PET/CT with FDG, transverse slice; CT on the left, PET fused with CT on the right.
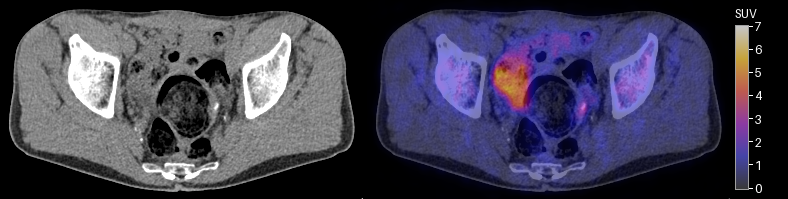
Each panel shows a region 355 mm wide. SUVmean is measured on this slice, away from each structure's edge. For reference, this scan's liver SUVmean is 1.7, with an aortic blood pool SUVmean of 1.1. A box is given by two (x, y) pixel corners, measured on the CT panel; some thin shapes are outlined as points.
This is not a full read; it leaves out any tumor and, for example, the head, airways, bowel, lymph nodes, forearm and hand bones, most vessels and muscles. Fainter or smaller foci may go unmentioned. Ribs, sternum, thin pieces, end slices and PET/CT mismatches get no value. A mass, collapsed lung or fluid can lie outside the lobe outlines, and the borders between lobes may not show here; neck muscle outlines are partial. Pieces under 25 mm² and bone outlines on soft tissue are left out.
The slice passes through the pelvis.
Left external iliac artery at (235, 25)-(247, 40). Right external iliac artery at (110, 22)-(121, 34). Left external iliac vein (225, 39)-(238, 71): SUVmean 0.9, below the liver. Right external iliac vein: (121, 33)-(135, 54). The left gluteus maximus is at outline (333, 110) (337, 112) (338, 132) (329, 143) (317, 148) (282, 152) (237, 174) (222, 174) (224, 159) (244, 142) (267, 132) (289, 130), SUVmean 0.7. Right gluteus maximus, outline (25, 105) (48, 121) (75, 125) (121, 142) (140, 165) (141, 174) (130, 175) (81, 155) (36, 146) (25, 137), SUVmean 0.7. Left gluteus medius (272, 41)-(338, 127): SUVmean 0.8. The right gluteus medius is at (18, 42)-(64, 121), SUVmean 0.7. Left gluteus minimus, outline (302, 38) (311, 42) (306, 75) (288, 106) (276, 112) (275, 107) (292, 80) (296, 48), SUVmean 0.9. Right gluteus minimus outline (50, 38) (57, 42) (58, 63) (70, 91) (83, 107) (67, 103) (51, 83) (44, 63) (44, 48): SUVmean 1.1. The left iliopsoas is at (241, 16)-(298, 58), SUVmean 0.9. Right iliopsoas (61, 15)-(118, 54): SUVmean 0.8. Left ilium (242, 33)-(291, 118): SUVmean 1.7. The right ilium and acetabulum are at (68, 35)-(120, 118), SUVmean 1.5. Sacrum (142, 162)-(217, 178): SUVmean 0.8.
Further areas of uptake in the abdomen or pelvis: (128, 66)-(159, 105); peak SUV 5.6 in this picture.